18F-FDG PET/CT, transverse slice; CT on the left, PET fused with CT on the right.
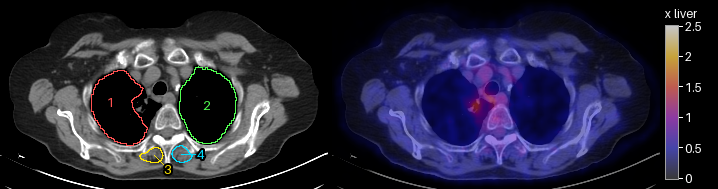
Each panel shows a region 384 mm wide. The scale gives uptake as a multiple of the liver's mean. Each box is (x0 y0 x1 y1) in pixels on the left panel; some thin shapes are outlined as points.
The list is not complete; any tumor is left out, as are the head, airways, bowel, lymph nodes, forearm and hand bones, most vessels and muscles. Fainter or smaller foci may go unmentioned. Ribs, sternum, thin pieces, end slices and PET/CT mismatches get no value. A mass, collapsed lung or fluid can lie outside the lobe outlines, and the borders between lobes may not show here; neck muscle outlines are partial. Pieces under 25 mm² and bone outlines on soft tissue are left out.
The slice passes through the chest.
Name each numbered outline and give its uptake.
1: upper lobe of the right lung, about 0.4 x liver
2: upper lobe of the left lung, about 0.3 x liver
3: right paraspinal muscles, about 0.5 x liver
4: left paraspinal muscles, about 0.5 x liver
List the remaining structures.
Left clavicle: (168 47 188 63); about 0.4 x liver
Right clavicle: (134 52 153 67); about 0.6 x liver
Left scapula: outline 262,101 267,101 269,108 259,118 254,151 246,156 248,145 239,143 211,160 246,134 251,113; about 0.4 x liver
Right scapula: outline 58,110 69,111 75,131 85,141 113,151 115,158 106,149 97,147 91,147 88,150 88,157 83,157 80,153 80,141 70,121 65,116 59,115
Sternum: (139 40 151 50)
Vertebrae (parts of two levels): (155 106 180 129) and (154 135 162 139) and outline 180,137 183,137 183,139 171,148 169,162 166,163 163,149 154,139 170,140 and (143 144 152 151) and (185 144 193 152); about 0.8 x liver
Right ribs: (109 51 126 70) and (83 86 90 104) and (90 119 96 130) and (109 141 145 151)
Left ribs: (195 54 217 72) and (233 78 242 101) and (232 113 240 130) and (185 134 215 150)
A focus of increased uptake lies in the chest, right of the midline, at (142 103 145 108); up to 1.4 x liver.